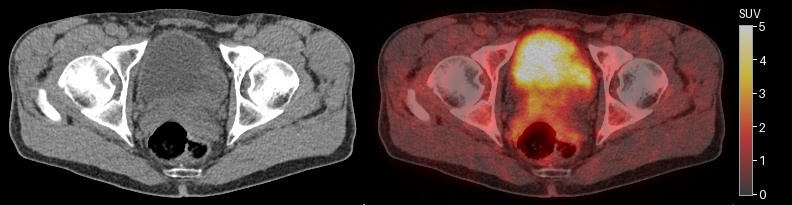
FDG PET/CT, axial slice; left: CT; right: fused PET/CT.
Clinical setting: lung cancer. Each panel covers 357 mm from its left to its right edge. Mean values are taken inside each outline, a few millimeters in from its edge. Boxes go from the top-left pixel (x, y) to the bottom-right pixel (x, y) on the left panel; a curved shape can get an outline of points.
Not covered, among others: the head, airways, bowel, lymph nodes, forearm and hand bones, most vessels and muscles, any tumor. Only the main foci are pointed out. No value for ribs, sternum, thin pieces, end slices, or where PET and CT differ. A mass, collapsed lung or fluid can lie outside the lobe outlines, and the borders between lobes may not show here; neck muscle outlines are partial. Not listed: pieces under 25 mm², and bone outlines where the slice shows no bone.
Pelvic level.
Anatomy and uptake:
Urinary bladder: (137, 31) to (210, 101); peak above SUV 5, the top of the scale
Left external iliac or femoral artery: (244, 24) to (256, 35)
Right external iliac or femoral artery: (106, 24) to (116, 33)
Left external iliac or femoral vein: (234, 28) to (245, 41)
Right external iliac or femoral vein: (115, 27) to (126, 38)
Left gluteus maximus: (206, 119) to (340, 183); SUVmean 0.6
Right gluteus maximus: (24, 121) to (157, 183); SUVmean 0.7
Left gluteus medius: (306, 107) to (328, 121)
Right gluteus medius: (20, 76) to (42, 113)
Left gluteus minimus: (294, 87) to (314, 113) and (312, 56) to (320, 75)
Left iliopsoas: (250, 25) to (296, 52); SUVmean 0.9
Right iliopsoas: (66, 24) to (106, 47); SUVmean 0.8
Left hip bone around the acetabulum: outline (220, 44) (249, 47) (262, 54) (251, 72) (249, 67) (243, 73) (242, 84) (257, 101) (280, 110) (276, 117) (249, 127) (231, 143) (227, 136) (234, 126) (237, 93) (234, 70) (224, 60); SUVmean 1.3
Right hip bone around the acetabulum: outline (143, 41) (148, 41) (145, 50) (129, 71) (126, 85) (125, 120) (129, 135) (124, 140) (116, 130) (87, 117) (83, 110) (105, 101) (120, 81) (118, 71) (104, 63) (103, 54) (110, 48); SUVmean 1.4
Coccyx or lowest sacrum: (170, 168) to (196, 177)
Left femur: (248, 58) to (298, 108); SUVmean 0.5
Right femur: (58, 55) to (114, 107) and (39, 90) to (59, 120); SUVmean 0.6
On PET there is increased uptake at (146, 36) to (219, 82), in or next to the urinary bladder (peak above SUV 5, the top of the scale).